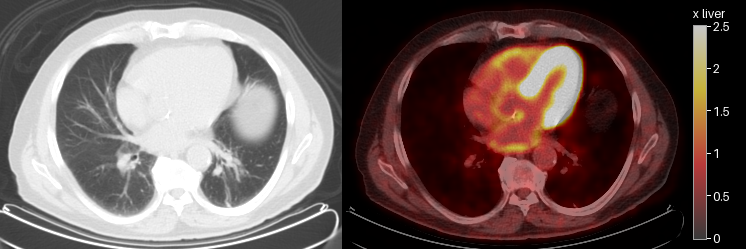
18F-FDG PET/CT, axial slice (lung window); left: CT; right: fused PET/CT.
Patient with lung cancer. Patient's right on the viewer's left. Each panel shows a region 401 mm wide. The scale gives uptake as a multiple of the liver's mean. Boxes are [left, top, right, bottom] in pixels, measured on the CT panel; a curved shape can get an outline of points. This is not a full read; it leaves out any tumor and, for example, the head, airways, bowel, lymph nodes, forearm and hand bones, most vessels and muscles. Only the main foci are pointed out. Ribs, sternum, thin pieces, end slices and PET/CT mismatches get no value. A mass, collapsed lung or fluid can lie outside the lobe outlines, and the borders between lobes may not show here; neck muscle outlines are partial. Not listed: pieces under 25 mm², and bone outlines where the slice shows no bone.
The slice passes through the chest.
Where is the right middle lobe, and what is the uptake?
At [55, 44, 136, 162]; mean uptake 0.2 times the liver's.
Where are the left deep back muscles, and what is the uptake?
At [183, 206, 215, 224]; mean uptake 0.5 times the liver's.
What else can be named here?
Right scapula: outline 33,160 44,165 51,177 61,187 58,188 46,176 38,172 32,163
Left scapula: [292, 134, 311, 163]
Myocardium: outline 211,47 223,49 229,55 232,78 219,111 210,120 201,122 199,118 213,105 222,88 226,74 224,58 216,52 203,56 193,67 182,89 170,88 185,65 194,56; above 2.5 times the liver's mean, the top of the scale
Right lower lobe: [66, 142, 155, 214]; mean uptake 0.3 times the liver's
Right ventricle: [136, 46, 203, 90]; mean uptake 1.2 times the liver's
Left ventricle: [170, 53, 225, 118]; mean uptake 1.9 times the liver's
Right deep back muscles: [147, 207, 175, 227]; mean uptake 0.5 times the liver's
Right atrium: [117, 78, 148, 125]; mean uptake 0.8 times the liver's
Vertebrae (parts of three levels): [160, 161, 192, 190] and [182, 193, 188, 197] and [163, 197, 191, 207] and [175, 208, 181, 214]
Left ribs: [265, 54, 280, 75] and [286, 94, 293, 123] and outline 284,155 282,167 270,190 247,212 218,213 198,202 191,193 191,189 196,190 205,203 217,208 238,208 251,201 266,187
Right ribs: [52, 69, 65, 100] and [48, 133, 62, 167] and [147, 185, 163, 213] and [97, 213, 144, 223]
Sternum: [150, 23, 178, 38]
Left lower lobe: [200, 96, 286, 207]; mean uptake 0.3 times the liver's
Aorta: [187, 145, 211, 168] and [151, 100, 157, 108]; mean uptake 0.7 times the liver's
Left upper lobe: outline 223,40 249,46 266,60 275,73 282,95 273,102 267,98 250,99 239,113 224,118 213,127 226,115 229,105 242,98 238,85 239,66 232,50; mean uptake 0.2 times the liver's
Left atrium: [145, 108, 197, 149]; mean uptake 0.9 times the liver's